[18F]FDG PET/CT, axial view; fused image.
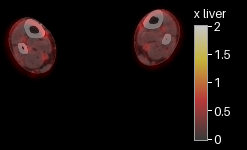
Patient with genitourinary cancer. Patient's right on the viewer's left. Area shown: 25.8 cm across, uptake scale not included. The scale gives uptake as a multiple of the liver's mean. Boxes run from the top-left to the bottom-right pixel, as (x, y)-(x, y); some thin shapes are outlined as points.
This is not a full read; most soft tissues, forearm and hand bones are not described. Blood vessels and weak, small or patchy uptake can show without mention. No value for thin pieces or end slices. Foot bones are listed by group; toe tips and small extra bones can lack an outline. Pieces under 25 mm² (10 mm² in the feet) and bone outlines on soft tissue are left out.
Lower legs.
The left fibula is at (162, 33)-(170, 44). Right fibula: (18, 43)-(27, 53). Left tibia (143, 10)-(163, 28): mean uptake 0.1 times the liver's. Right tibia (24, 19)-(44, 38): mean uptake 0.2 times the liver's.